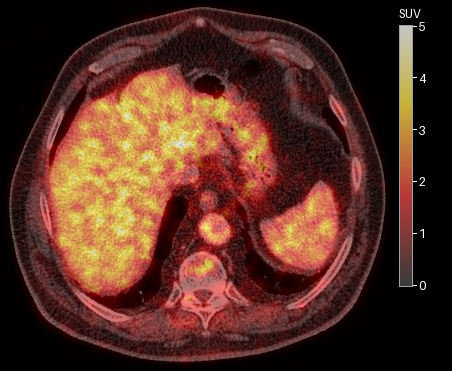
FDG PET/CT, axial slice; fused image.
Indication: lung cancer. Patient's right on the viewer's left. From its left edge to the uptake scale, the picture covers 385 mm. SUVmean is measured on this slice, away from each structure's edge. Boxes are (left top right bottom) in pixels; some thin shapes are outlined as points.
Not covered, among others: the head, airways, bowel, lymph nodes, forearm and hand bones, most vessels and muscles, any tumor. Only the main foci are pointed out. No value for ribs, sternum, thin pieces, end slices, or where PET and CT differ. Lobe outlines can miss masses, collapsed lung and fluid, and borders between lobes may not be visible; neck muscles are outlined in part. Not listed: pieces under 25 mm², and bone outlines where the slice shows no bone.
Lower chest and upper abdomen.
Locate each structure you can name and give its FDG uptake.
Structures:
Liver: (49 64 228 291); mean SUV 2.9 away from the focus
Lower lobe of the left lung: outline 243,231 247,232 251,250 272,271 303,278 321,274 307,287 288,296 271,296 257,290 248,280 and (340 135 347 146); mean SUV 0.5
Lower lobe of the right lung: outline 177,197 184,198 187,205 159,268 157,290 134,307 109,307 95,299 92,295 101,298 124,295 145,279 157,256 169,201; mean SUV 0.5
Middle lobe of the right lung: (55 92 80 139)
Upper lobe of the left lung: (325 111 344 134)
Spleen: (260 181 338 270); mean SUV 2.4
Stomach with its contents: (188 70 278 197); mean SUV 2.0
Aorta: (198 214 230 245); mean SUV 2.4
IVC: (166 163 197 193); mean SUV 1.6
Left paraspinal muscles: (212 309 274 333); mean SUV 1.1
Right paraspinal muscles: (135 312 199 337); mean SUV 1.2
Vertebrae (parts of two levels): (179 252 226 304) and outline 218,303 223,303 223,308 215,311 209,317 206,327 201,317 195,311 189,310 192,306 209,308; mean SUV 1.9
Right ribs: (48 107 64 146) and (40 192 50 231) and (166 284 181 306) and outline 74,289 103,308 110,309 115,314 125,315 127,319 111,320 101,316 88,307 75,294
Left ribs: (329 95 345 123) and (352 157 361 186) and outline 349,234 350,246 338,271 304,305 289,308 319,285 339,256 and (225 284 247 303)
A focus of increased uptake lies in the liver, at (172 138 184 148); peak above the display maximum of SUV 5.